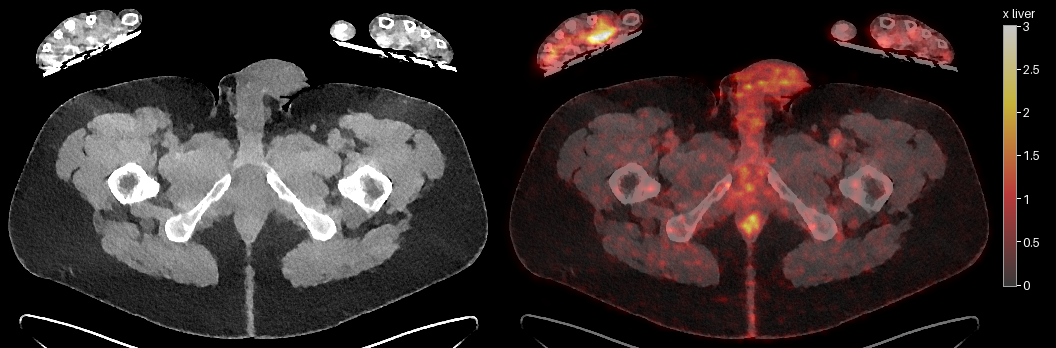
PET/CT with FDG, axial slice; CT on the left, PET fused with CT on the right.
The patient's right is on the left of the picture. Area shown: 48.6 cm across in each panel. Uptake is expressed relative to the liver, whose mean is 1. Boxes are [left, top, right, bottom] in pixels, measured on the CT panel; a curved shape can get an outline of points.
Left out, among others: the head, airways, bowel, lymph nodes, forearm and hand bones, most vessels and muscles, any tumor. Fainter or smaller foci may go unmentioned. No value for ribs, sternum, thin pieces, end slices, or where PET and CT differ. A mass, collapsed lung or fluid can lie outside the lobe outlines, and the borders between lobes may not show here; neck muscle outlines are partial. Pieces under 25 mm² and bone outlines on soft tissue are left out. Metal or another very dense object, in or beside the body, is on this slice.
Pelvic level.
Left gluteus maximus [286, 222, 402, 284]: mean uptake 0.2 times the liver's. Right gluteus maximus [98, 219, 216, 283]: mean uptake 0.3 times the liver's. The left iliopsoas is at [348, 155, 358, 166]. The left inferior pubic (ischiopubic) ramus and ischium are at outline 267,170 272,170 307,209 334,221 334,234 329,239 315,239 310,234 301,218 279,199 267,180, mean uptake 0.4 times the liver's. Right inferior pubic (ischiopubic) ramus and ischium, outline 226,175 229,175 228,186 219,199 209,204 195,223 191,236 183,242 170,240 166,234 167,221 197,206, mean uptake 0.5 times the liver's. The left femur is at [339, 163, 392, 209], mean uptake 0.3 times the liver's. Right femur [107, 161, 157, 203]: mean uptake 0.3 times the liver's.
There is a focus of increased uptake in or next to an arm or hand (peak over 3 x liver, where the scale ends), at [88, 29, 112, 42].